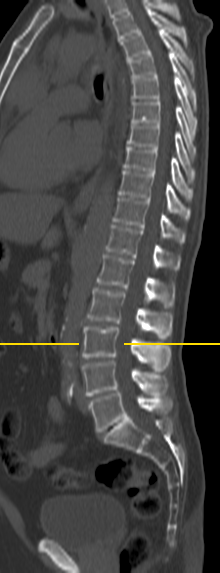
Sagittal CT along the spine; the yellow line, broken over the vertebra, marks the level of the next picture.
The line runs through the body of L3.
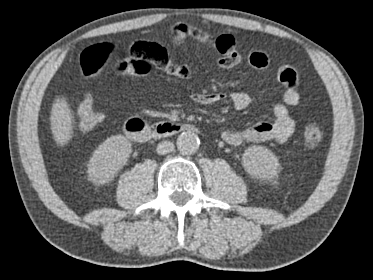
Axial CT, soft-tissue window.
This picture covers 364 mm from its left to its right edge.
Cross-sectional areas at the third lumbar vertebra:
Subcutaneous fat: 102 cm², mean density -98 HU
Skeletal muscle: 177 cm², mean density 32 HU
Visceral fat: 279 cm²